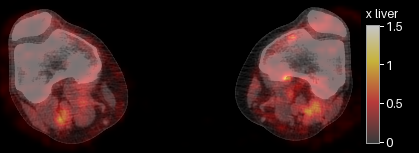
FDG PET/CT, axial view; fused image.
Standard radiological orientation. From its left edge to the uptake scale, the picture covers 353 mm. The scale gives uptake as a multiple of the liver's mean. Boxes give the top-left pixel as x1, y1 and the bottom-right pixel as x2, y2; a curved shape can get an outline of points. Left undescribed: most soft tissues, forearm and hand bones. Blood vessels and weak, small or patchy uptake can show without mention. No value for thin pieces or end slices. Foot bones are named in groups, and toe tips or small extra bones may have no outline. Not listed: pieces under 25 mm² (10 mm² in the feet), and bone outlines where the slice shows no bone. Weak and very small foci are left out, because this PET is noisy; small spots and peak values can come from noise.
Level of the knees.
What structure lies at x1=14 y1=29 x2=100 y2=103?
Right femur, about 0.1 x liver.
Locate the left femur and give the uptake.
At x1=259 y1=29 x2=345 y2=99; about 0.2 x liver.
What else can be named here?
Right kneecap: x1=12 y1=12 x2=51 y2=40; about 0.1 x liver
Left kneecap: x1=308 y1=11 x2=345 y2=36; about 0.3 x liver